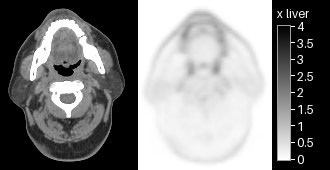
[18F]FDG PET/CT, axial view; CT on the left, PET in inverted gray scale on the right.
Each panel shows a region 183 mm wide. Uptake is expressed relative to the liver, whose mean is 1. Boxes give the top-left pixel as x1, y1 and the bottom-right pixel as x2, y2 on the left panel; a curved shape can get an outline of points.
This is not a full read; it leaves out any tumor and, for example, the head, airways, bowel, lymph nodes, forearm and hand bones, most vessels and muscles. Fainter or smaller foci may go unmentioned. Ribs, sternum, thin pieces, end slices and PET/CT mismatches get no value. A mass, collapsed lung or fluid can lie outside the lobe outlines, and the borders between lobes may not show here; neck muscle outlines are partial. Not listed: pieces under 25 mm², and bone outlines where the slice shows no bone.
Level of the upper cervical spine.
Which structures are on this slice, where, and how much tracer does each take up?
Cervical vertebra, x1=50 y1=80 x2=82 y2=116, mean uptake 0.5 times the liver's.
There is a focus of increased uptake at the level of the upper neck, over 4 cm in front of the spine (peak uptake 1.6 times the liver's mean), at x1=44 y1=25 x2=52 y2=38. Focal uptake at the level of the upper neck, left of the midline, in front of the spine, at x1=76 y1=65 x2=80 y2=72: peak uptake 1.6 times the liver's mean.